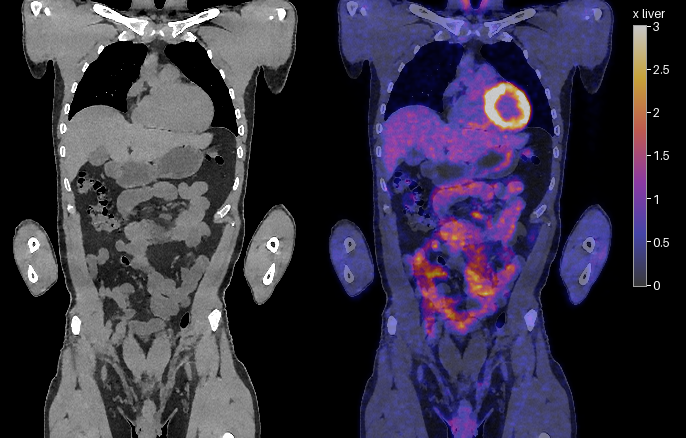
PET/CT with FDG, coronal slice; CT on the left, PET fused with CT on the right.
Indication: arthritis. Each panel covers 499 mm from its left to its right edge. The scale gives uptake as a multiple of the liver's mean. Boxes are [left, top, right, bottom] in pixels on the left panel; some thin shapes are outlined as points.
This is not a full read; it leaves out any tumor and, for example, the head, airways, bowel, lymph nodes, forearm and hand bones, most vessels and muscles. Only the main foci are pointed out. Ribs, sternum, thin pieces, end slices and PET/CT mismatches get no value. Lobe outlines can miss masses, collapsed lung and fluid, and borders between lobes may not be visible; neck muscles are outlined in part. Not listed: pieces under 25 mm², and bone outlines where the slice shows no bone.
The plane lies in the front part of the trunk.
Gallbladder [88, 145, 107, 164]: about 0.5 x liver. Liver [65, 104, 209, 179]: mean uptake on this slice 1.0 times the whole liver's mean. The lower lobe of the left lung is at [229, 126, 237, 133]. Middle lobe of the right lung [69, 70, 130, 117]: about 0.2 x liver. The upper lobe of the left lung is at outline 185,40 195,41 200,44 205,49 209,62 219,71 223,83 228,89 234,108 235,125 211,123 215,113 215,106 210,94 195,80 188,77 180,69 180,66 175,64 166,54 165,49 168,44 179,44, about 0.2 x liver. Upper lobe of the right lung [86, 40, 146, 79]: about 0.2 x liver. The stomach with its contents is at [113, 143, 203, 185], about 0.6 x liver. Left lobe of the thyroid at [165, 0, 169, 5]. Right lobe of the thyroid, [149, 0, 153, 5], no mean, as the focus overlaps it. Heart muscle, outline 180,83 201,86 209,95 213,104 213,117 206,128 201,130 183,128 171,117 166,98 169,90, above the display maximum of 3 x liver. Right atrium [127, 79, 142, 98]: about 0.6 x liver. The left ventricle is at [177, 89, 208, 125], about 1.4 x liver. Right ventricle, [132, 78, 182, 130], about 0.8 x liver. Aorta [140, 55, 155, 84]: about 0.6 x liver. Left external iliac or femoral artery at [185, 358, 191, 379]. The right external iliac or femoral artery is at [101, 365, 106, 379]. Pulmonary artery [160, 64, 177, 78]: about 0.8 x liver. The left iliopsoas muscle is at [195, 327, 208, 377]. Right iliopsoas muscle at [90, 349, 95, 374]. Left iliac bone, [208, 309, 220, 329], about 0.7 x liver. The right iliac bone is at [71, 315, 79, 333], about 0.5 x liver. Left clavicle, outline 211,8 217,8 218,13 190,24 182,29 181,32 172,35 168,24 169,21 190,18 203,10, about 0.4 x liver. The right clavicle is at outline 94,3 108,6 128,18 145,19 146,24 143,33 135,32 120,20 105,17 103,14 96,12 93,8, about 0.4 x liver. Left femur at [222, 430, 234, 437]. The left humerus is at [278, 8, 285, 19]. Right humerus: [30, 0, 41, 14] and [44, 6, 48, 13]. Sternum: [160, 31, 162, 35] and [151, 31, 154, 34]. Right ribs at [118, 29, 128, 40] and [97, 45, 102, 53] and [82, 63, 87, 70] and [71, 83, 76, 92] and [65, 104, 68, 113] and [60, 124, 64, 132] and [60, 146, 64, 155] and [63, 178, 69, 190] and [68, 204, 71, 209]. Left ribs: [183, 30, 195, 40] and [207, 49, 211, 58] and [219, 69, 224, 78] and [229, 88, 234, 98] and [235, 109, 239, 117] and [238, 125, 243, 134] and [237, 148, 242, 157] and [233, 178, 238, 188] and [218, 204, 229, 217].
There is a focus of increased uptake at the edge of the right lobe of the thyroid (up to 1.8 x liver), at [146, 0, 152, 8].
There is also increased uptake at [109, 269, 128, 277], [151, 270, 162, 281], [129, 310, 137, 318], [162, 290, 175, 294], [157, 285, 165, 289] and [143, 322, 146, 327] (highest among them: up to 2.8 x liver), outside the named organs.